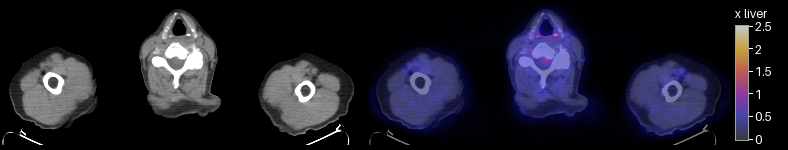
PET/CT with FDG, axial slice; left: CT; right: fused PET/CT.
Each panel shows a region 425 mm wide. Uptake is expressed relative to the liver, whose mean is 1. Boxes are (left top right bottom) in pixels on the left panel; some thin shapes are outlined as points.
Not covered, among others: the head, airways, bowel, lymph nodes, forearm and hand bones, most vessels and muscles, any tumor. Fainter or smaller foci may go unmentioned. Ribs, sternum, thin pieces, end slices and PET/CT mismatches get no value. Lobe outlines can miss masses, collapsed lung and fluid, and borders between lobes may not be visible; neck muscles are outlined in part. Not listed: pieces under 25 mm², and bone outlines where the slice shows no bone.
The slice passes through the middle of the neck.
Outlined structures:
Left humerus: (296 80 315 101); mean uptake 0.3 times the liver's
Right humerus: (43 72 62 93); mean uptake 0.2 times the liver's
Cervical vertebrae (parts of two levels): (165 43 186 58) and (192 46 200 55) and (187 53 201 65) and (154 58 164 61) and outline 153,59 164,62 174,71 180,70 186,63 200,66 186,68 178,76 177,82 174,82 172,72 164,65 156,66 152,62 and (174 83 177 88)